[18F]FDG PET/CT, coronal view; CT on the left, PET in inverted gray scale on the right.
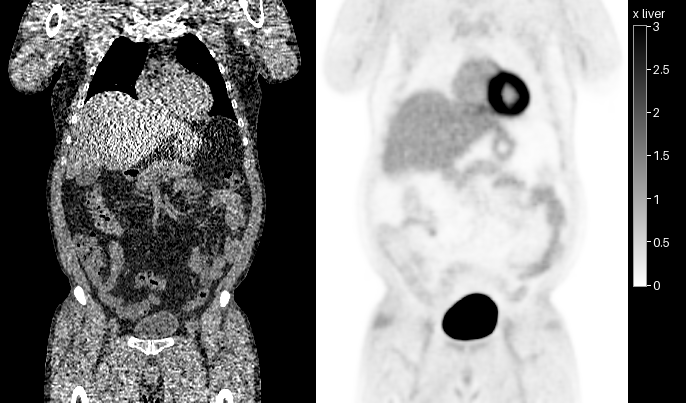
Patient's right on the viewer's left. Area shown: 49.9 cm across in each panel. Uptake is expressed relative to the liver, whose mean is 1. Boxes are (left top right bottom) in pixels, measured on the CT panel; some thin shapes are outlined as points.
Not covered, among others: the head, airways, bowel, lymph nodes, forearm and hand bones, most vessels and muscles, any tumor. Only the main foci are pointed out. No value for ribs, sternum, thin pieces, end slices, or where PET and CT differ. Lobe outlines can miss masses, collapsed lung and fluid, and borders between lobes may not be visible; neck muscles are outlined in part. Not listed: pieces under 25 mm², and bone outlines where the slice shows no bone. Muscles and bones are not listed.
The plane lies in the front part of the trunk.
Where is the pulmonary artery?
At (169 62 179 65).
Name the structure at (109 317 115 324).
Right external iliac or femoral artery.
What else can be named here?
Left external iliac or femoral vein: (185 321 193 343)
Liver: (66 94 188 179); here 1.0 times the whole liver's mean
Left external iliac or femoral artery: (190 317 196 327)
Middle lobe of the right lung: (87 70 140 100); about 0.2 x liver
Upper lobe of the right lung: (96 38 147 71); about 0.2 x liver
Heart muscle: outline 185,73 194,73 200,76 209,86 211,106 203,115 193,116 192,118 190,116 181,116 178,115 173,105 173,86; above the display maximum of 3 x liver
Right external iliac or femoral vein: (111 322 117 335)
Right ventricle: (148 63 185 115); about 1.1 x liver
Lower lobe of the left lung: (231 117 235 121)
Stomach with its contents: (173 130 200 163); about 0.7 x liver
Left ventricle: (181 79 206 112); about 2.3 x liver
Upper lobe of the left lung: outline 187,37 193,37 200,42 216,64 227,99 232,108 233,116 230,118 210,116 214,106 214,98 209,85 194,74 193,71 184,68 176,59 178,42; about 0.2 x liver
Pancreas: (136 161 189 191); about 0.7 x liver
Bladder: (134 311 177 338); peak above the display maximum of 3 x liver
Right atrium: (136 69 152 103); about 0.9 x liver
Gallbladder: (75 171 98 187); about 0.4 x liver
Increased uptake in or close to the bladder lies at (126 293 180 339); peak above the display maximum of 3 x liver. The bladder's uptake reaches beyond its CT outline.